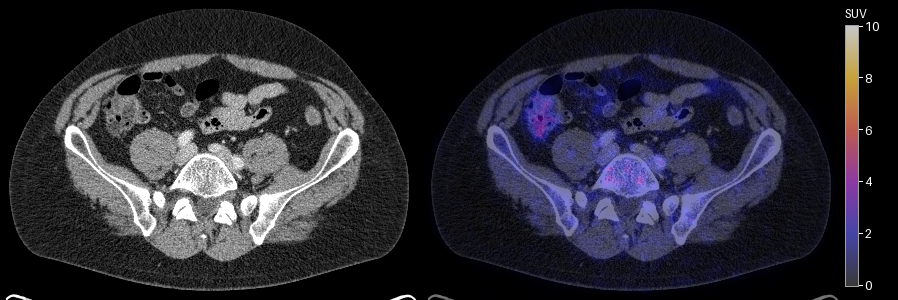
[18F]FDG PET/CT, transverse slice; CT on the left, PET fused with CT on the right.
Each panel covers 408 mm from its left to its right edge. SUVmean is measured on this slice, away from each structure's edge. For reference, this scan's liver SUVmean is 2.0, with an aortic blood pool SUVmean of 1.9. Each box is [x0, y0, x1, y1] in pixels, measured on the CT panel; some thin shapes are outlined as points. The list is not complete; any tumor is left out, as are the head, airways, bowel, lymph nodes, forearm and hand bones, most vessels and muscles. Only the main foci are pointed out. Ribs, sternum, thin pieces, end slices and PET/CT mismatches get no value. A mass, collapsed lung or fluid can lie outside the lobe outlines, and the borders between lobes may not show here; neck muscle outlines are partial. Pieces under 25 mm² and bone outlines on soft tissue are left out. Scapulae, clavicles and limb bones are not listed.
The slice passes through the pelvis.
[{"structure": "left iliac artery", "location": "[234, 155, 244, 167]"}, {"structure": "right iliac artery", "location": "[178, 131, 193, 145]"}, {"structure": "left iliac vein", "location": "[211, 143, 239, 171]"}, {"structure": "right iliac vein", "location": "[175, 146, 193, 165]"}, {"structure": "left paraspinal muscles", "location": "[211, 225, 248, 258]", "uptake": "mean SUV 0.9"}, {"structure": "right paraspinal muscles", "location": "[155, 214, 197, 254]", "uptake": "mean SUV 0.8"}, {"structure": "left gluteus maximus", "location": "[275, 220, 316, 239]", "uptake": "mean SUV 0.6"}, {"structure": "right gluteus maximus", "location": "[104, 215, 131, 231]"}, {"structure": "left gluteus medius", "location": "outline 355,157 356,181 347,194 307,216 291,222 280,221 283,212 298,195 321,185", "uptake": "mean SUV 0.7"}, {"structure": "right gluteus medius", "location": "outline 66,151 76,155 119,192 130,208 127,217 75,185 64,161", "uptake": "mean SUV 0.8"}, {"structure": "left psoas muscle", "location": "[243, 135, 287, 174]", "uptake": "mean SUV 0.8"}, {"structure": "left iliacus muscle", "location": "outline 331,135 334,137 330,150 314,176 280,190 269,190 269,185 281,172 313,165", "uptake": "mean SUV 0.8"}, {"structure": "right psoas muscle", "location": "[131, 131, 174, 174]", "uptake": "mean SUV 0.8"}, {"structure": "right iliacus muscle", "location": "outline 92,146 106,162 128,169 136,175 139,181 128,181 103,167 95,156"}, {"structure": "left pelvic bone", "location": "outline 346,128 357,135 353,156 321,181 294,194 262,242 255,244 249,228 260,213 261,195 288,191 308,182 323,167 335,138", "uptake": "mean SUV 1.4"}, {"structure": "right pelvic bone", "location": "outline 71,125 82,132 94,159 106,171 124,182 147,189 148,213 156,220 147,236 135,224 134,212 124,195 66,147 64,135", "uptake": "mean SUV 1.5"}, {"structure": "sacrum", "location": "[241, 195, 256, 214] and [154, 192, 164, 207] and [228, 203, 233, 210]"}, {"structure": "vertebra", "location": "[171, 155, 236, 196] and [177, 206, 194, 221] and [214, 209, 230, 224]", "uptake": "mean SUV 2.2"}]